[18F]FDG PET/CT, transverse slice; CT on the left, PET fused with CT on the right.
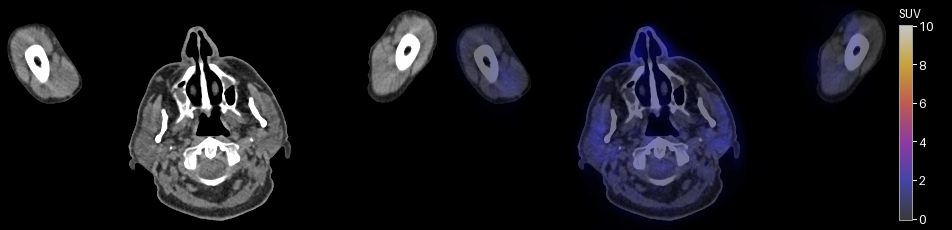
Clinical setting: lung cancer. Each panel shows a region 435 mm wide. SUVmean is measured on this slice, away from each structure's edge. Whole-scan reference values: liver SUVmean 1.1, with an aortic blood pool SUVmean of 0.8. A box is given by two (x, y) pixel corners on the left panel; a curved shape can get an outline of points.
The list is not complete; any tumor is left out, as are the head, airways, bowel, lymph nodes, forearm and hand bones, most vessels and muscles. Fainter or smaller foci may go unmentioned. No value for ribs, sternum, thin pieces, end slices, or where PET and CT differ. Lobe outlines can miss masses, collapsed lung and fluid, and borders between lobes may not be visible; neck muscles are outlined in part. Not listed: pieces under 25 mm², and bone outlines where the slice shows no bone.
Level of the upper cervical spine.
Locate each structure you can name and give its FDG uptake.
Anatomy and uptake:
Left humerus: (395, 32)-(419, 71); mean SUV 0.7
Right humerus: (25, 43)-(48, 82); mean SUV 0.4
Cervical vertebrae (parts of two levels): outline (208, 138) (238, 145) (239, 160) (229, 163) (224, 149) (218, 144) (208, 143) (195, 155) (195, 166) (186, 168) (183, 161) (185, 150) and (205, 145)-(216, 157) and (200, 176)-(225, 184); mean SUV 1.0